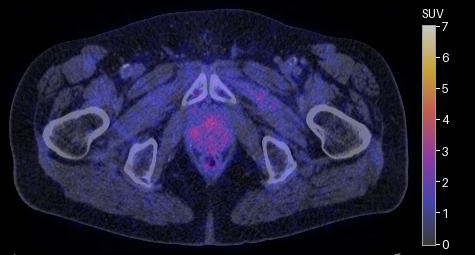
PET/CT with FDG, transverse slice; PET fused with CT.
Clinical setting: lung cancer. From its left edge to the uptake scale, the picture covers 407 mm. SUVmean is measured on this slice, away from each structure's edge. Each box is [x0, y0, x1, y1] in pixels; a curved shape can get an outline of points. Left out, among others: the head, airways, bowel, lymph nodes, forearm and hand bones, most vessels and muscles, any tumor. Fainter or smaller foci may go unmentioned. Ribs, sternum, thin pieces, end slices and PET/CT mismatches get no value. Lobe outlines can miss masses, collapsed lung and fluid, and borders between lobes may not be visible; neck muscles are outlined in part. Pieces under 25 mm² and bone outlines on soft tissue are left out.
The slice passes through the pelvis.
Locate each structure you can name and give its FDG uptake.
| Structure | Location | Uptake |
|---|---|---|
| right femoral artery | [122, 65, 130, 74] | - |
| left gluteus maximus | [235, 155, 379, 224] | SUVmean 0.5 |
| right gluteus maximus | [46, 160, 190, 222] | SUVmean 0.5 |
| left iliopsoas | [308, 77, 333, 101] | SUVmean 0.9 |
| right iliopsoas | [85, 77, 114, 104] | SUVmean 1.0 |
| left ischium | [262, 135, 296, 184] | SUVmean 0.7 |
| left pubic bone | [209, 72, 236, 105] | SUVmean 1.5 |
| right ischium | [125, 139, 156, 187] | SUVmean 0.8 |
| right pubic bone | [182, 72, 207, 108] | SUVmean 1.5 |
| left femur | [306, 104, 369, 158] | SUVmean 0.4 |
| right femur | [43, 106, 108, 158] | SUVmean 0.4 |